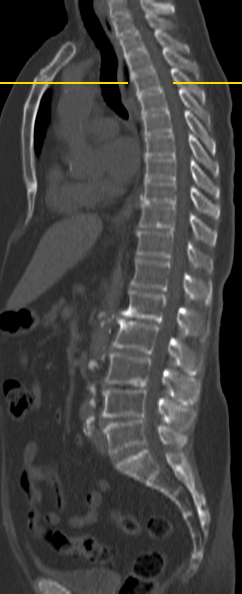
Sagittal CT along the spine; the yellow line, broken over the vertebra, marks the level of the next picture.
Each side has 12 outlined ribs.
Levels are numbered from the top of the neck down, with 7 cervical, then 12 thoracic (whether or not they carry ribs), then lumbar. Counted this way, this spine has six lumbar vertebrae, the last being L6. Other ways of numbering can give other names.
The line runs through the body of T5.
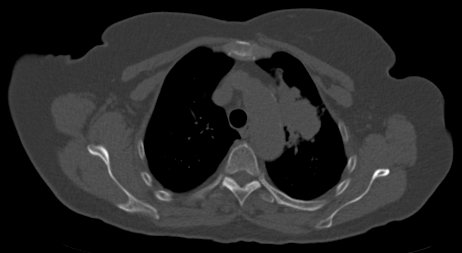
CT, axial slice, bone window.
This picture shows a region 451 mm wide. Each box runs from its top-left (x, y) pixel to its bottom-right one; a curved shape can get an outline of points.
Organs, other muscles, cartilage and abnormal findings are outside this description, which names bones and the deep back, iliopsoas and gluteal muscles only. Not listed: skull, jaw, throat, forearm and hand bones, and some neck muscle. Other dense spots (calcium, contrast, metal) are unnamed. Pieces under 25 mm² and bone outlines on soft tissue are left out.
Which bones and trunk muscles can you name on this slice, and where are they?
| Structure | Location |
|---|---|
| T5 vertebra | (227, 142) to (258, 174) and (222, 178) to (260, 205) |
| part of T6 | (262, 193) to (272, 202) |
| left 3rd rib | (339, 122) to (347, 141) |
| left 4th rib | (347, 156) to (355, 172) |
| left 5th rib | (336, 179) to (349, 195) |
| left 6th rib | outline (261, 172) (269, 185) (290, 198) (324, 201) (323, 205) (315, 209) (301, 209) (278, 202) (261, 183) |
| right 3rd rib | (139, 141) to (144, 158) |
| right 4th rib | (142, 172) to (150, 186) |
| right 5th rib | (156, 190) to (172, 200) |
| right 6th rib | (193, 173) to (223, 197) |
| sternum | (228, 41) to (256, 59) |
| left scapula | outline (378, 168) (387, 168) (389, 172) (385, 176) (377, 177) (359, 199) (343, 206) (335, 214) (329, 226) (317, 225) (339, 207) (360, 195) (367, 188) (374, 171) |
| right scapula | outline (92, 143) (105, 146) (114, 177) (136, 198) (154, 207) (157, 217) (117, 205) (124, 202) (126, 196) (109, 175) (105, 163) (89, 152) (87, 147) |
| left deep back muscles | (247, 195) to (275, 215) |
| right deep back muscles | (204, 192) to (235, 214) |